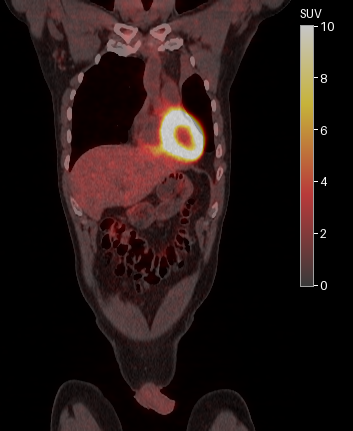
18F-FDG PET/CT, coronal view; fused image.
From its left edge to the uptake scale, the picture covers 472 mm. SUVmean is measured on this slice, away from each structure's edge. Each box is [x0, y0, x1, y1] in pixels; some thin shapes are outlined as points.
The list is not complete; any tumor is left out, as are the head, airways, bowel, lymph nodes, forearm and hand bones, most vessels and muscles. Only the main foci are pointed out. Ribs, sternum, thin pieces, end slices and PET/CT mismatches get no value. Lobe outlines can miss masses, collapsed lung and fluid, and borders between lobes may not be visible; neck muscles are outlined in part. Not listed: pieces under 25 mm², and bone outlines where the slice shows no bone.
The plane lies in the front part of the trunk.
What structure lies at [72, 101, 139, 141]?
Right middle lobe, SUVmean about 0.3.
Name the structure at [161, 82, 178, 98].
Pulmonary artery, SUVmean about 1.2.
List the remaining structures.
Left clavicle: [150, 24, 170, 40]; SUVmean about 1.4
Left ventricle: [175, 126, 198, 156]; SUVmean about 6.1
Right clavicle: [114, 24, 136, 42]; SUVmean about 1.5
Aorta: [143, 56, 160, 104]; SUVmean about 1.2
Liver: [70, 146, 187, 218]; SUVmean about 2.0
Stomach: [126, 171, 192, 228]; SUVmean about 1.2
Right atrium: [130, 103, 149, 138]; SUVmean about 1.1
Left lower lobe: [204, 139, 212, 149]
Right lower lobe: outline 81,133 97,133 98,135 115,139 118,143 101,143 90,147 81,153 69,168 72,156 72,139 78,137; SUVmean about 0.4
Right upper lobe: [74, 52, 145, 106]; SUVmean about 0.4
Left upper lobe: [182, 75, 212, 145]; SUVmean about 0.9
Myocardium: [166, 116, 202, 160]; over SUV 10, where the scale ends
Right ribs: [107, 41, 120, 55] and [95, 56, 100, 63] and [79, 73, 82, 81] and [70, 90, 75, 100] and [67, 109, 71, 119] and [67, 131, 70, 143] and [65, 157, 69, 170] and [71, 199, 80, 215]
Left thyroid lobe: [150, 0, 156, 18]
Right ventricle: [140, 97, 181, 156]; SUVmean about 4.0
Right thyroid lobe: [136, 0, 149, 21]
Sternum: [129, 39, 140, 53] and [151, 41, 153, 44] and [158, 45, 159, 50]
Left ribs: [168, 39, 181, 50] and [190, 58, 193, 66] and [203, 81, 207, 91] and [211, 101, 214, 111] and [213, 124, 216, 136] and [215, 146, 220, 158] and [216, 169, 221, 179] and [213, 202, 216, 209]